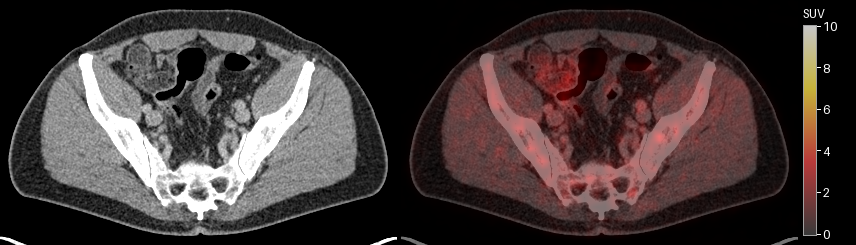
FDG PET/CT, transverse slice; left: CT; right: fused PET/CT.
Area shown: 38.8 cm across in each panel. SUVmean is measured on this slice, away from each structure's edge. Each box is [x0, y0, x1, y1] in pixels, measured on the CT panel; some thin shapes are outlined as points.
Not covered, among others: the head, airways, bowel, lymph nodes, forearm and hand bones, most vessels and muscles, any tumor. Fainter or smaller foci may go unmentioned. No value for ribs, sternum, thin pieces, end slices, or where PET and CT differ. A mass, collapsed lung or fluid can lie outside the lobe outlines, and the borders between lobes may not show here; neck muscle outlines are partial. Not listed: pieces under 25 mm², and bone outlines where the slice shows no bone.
Pelvis.
On this slice:
- Left iliac artery: [235, 99, 244, 107]
- Right iliac artery: [142, 104, 151, 112]
- Left iliac vein: [235, 107, 249, 121]
- Right iliac vein: [145, 112, 161, 124]
- Left deep back muscles: [218, 207, 223, 212]
- Right deep back muscles: [176, 205, 184, 212]
- Left gluteus maximus: [238, 145, 352, 212]; SUVmean 0.9
- Right gluteus maximus: [48, 152, 160, 215]; SUVmean 0.8
- Left gluteus medius: [282, 78, 351, 155]; SUVmean 1.1
- Right gluteus medius: [42, 79, 120, 160]; SUVmean 1.1
- Left gluteus minimus: outline 316,70 329,76 317,114 295,134 287,134 309,101 310,78; SUVmean 1.4
- Right gluteus minimus: outline 73,68 80,73 84,103 103,128 107,140 91,132 73,111 68,98 68,73; SUVmean 1.2
- Left iliopsoas: [252, 56, 304, 114]; SUVmean 1.1
- Right iliopsoas: [96, 65, 141, 118]; SUVmean 1.1
- Left ilium: outline 307,61 312,62 314,69 303,109 261,159 252,177 245,177 239,158 248,133 262,116 274,113 289,100; SUVmean 1.8
- Right ilium: outline 84,53 92,56 90,67 104,103 116,115 131,119 137,125 149,165 149,181 138,174 91,112 79,66 79,58; SUVmean 1.8
- Sacrum: [144, 139, 244, 220]; SUVmean 1.6